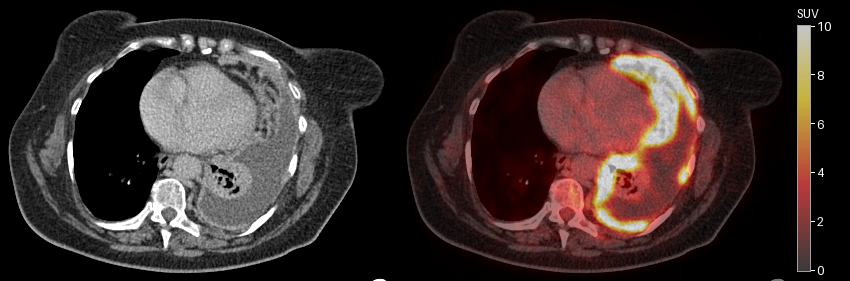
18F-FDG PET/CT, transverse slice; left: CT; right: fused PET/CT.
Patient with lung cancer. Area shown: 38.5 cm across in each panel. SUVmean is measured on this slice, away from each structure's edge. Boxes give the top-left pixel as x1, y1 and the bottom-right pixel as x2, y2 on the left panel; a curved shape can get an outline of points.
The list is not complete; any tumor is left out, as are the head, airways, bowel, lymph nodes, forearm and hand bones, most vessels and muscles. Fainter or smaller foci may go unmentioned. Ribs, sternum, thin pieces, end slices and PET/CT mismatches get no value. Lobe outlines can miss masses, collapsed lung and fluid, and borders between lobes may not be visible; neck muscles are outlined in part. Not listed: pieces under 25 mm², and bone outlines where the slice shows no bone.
Chest.
Structures:
- Lower lobe of the left lung: x1=223 y1=177 x2=232 y2=187 and x1=232 y1=186 x2=238 y2=192
- Lower lobe of the right lung: x1=73 y1=126 x2=157 y2=220; mean SUV 0.9
- Middle lobe of the right lung: x1=74 y1=49 x2=177 y2=135; mean SUV 0.6
- Heart muscle: outline 228,90 249,93 257,102 258,117 246,145 221,149 218,144 235,138 247,126 250,117 247,102 238,98 217,109 194,107 205,98; mean SUV 3.1
- Left atrium: x1=167 y1=127 x2=217 y2=151; mean SUV 2.1
- Right atrium: x1=138 y1=76 x2=181 y2=141; mean SUV 1.7
- Left ventricle: x1=190 y1=99 x2=249 y2=143; mean SUV 2.3
- Right ventricle: x1=167 y1=64 x2=241 y2=108; mean SUV 1.9
- Aorta: x1=173 y1=155 x2=201 y2=178; mean SUV 2.4
- Left paraspinal muscles: x1=170 y1=232 x2=213 y2=251; mean SUV 1.2
- Right paraspinal muscles: x1=124 y1=226 x2=158 y2=245; mean SUV 1.2
- Vertebrae (parts of two levels): x1=151 y1=180 x2=199 y2=236 and x1=162 y1=229 x2=168 y2=246; mean SUV 2.6
- Right ribs: x1=118 y1=42 x2=137 y2=57 and x1=87 y1=70 x2=101 y2=83 and x1=71 y1=99 x2=80 y2=114 and x1=68 y1=142 x2=72 y2=180 and outline 149,202 152,205 151,211 135,227 107,228 99,225 99,222 117,224 129,221 136,217
- Left ribs: x1=270 y1=58 x2=280 y2=68 and x1=290 y1=84 x2=300 y2=98 and x1=299 y1=116 x2=306 y2=132 and x1=288 y1=155 x2=297 y2=175 and x1=239 y1=209 x2=274 y2=235
An area of increased uptake lies in the chest, left of the midline, covering x1=216 y1=53 x2=300 y2=148; peak above the display maximum of SUV 10. An area of increased uptake lies in the chest, left of the midline, next to the spine, covering x1=170 y1=155 x2=259 y2=235; peak above the display maximum of SUV 10. A focus of increased uptake lies in the chest, left of the midline, at x1=278 y1=133 x2=299 y2=187; peak above the display maximum of SUV 10. There is a focus of increased uptake in the chest, left of the midline, next to the lower lobe of the left lung (SUV up to 3.9 here), at x1=227 y1=192 x2=243 y2=200. There is a focus of increased uptake in the chest, near the midline, next to the spine and the aorta (SUV up to 3.5 here), at x1=166 y1=174 x2=175 y2=180. A focus of increased uptake lies in the chest, near the midline, next to the spine, at x1=164 y1=208 x2=174 y2=215; SUV up to 3.4 here. Uptake next to a vertebra can come from degenerative change or muscle, though infection, inflammation or a tumor can look alike.